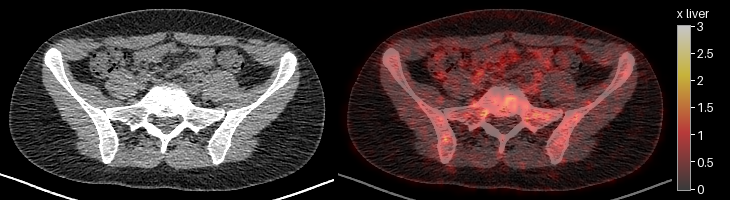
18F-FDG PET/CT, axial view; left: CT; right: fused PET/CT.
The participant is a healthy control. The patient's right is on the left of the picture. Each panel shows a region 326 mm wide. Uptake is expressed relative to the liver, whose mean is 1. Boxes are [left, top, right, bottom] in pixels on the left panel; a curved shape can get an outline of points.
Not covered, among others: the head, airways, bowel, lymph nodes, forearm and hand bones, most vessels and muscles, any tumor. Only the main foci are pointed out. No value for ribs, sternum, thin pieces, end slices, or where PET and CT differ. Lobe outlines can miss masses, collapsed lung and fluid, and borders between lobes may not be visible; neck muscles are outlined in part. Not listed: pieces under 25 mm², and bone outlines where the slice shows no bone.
The slice passes through the pelvis.
On this slice:
Left iliac artery: [196, 73, 202, 80]
Right iliac artery: [139, 70, 147, 75]
Left iliac vein: [185, 81, 199, 94]
Right iliac vein: [136, 76, 147, 89]
Left deep back muscles: [170, 136, 206, 168]; mean uptake 0.2 times the liver's
Right deep back muscles: [119, 136, 158, 166]; mean uptake 0.3 times the liver's
Left gluteus maximus: [231, 142, 255, 157]
Right gluteus maximus: [76, 141, 95, 155]
Left gluteus medius: outline 294,76 296,89 283,111 252,140 237,143 236,133 242,122; mean uptake 0.3 times the liver's
Right gluteus medius: outline 45,70 90,119 96,130 95,140 83,138 60,114 43,84; mean uptake 0.3 times the liver's
Left iliopsoas: [200, 68, 276, 106]; mean uptake 0.3 times the liver's
Right iliopsoas: [68, 70, 136, 106]; mean uptake 0.4 times the liver's
Left ilium: outline 287,52 295,56 293,74 239,121 230,136 226,154 219,163 214,163 208,144 217,128 230,110 252,104 267,91 277,77 280,59; mean uptake 0.8 times the liver's
Right ilium: outline 53,47 61,55 62,69 73,89 88,104 103,112 106,110 104,112 118,139 109,163 102,160 99,133 93,119 46,66 46,52; mean uptake 0.8 times the liver's
Sacrum: outline 163,85 182,90 196,107 222,110 224,114 196,132 189,126 183,127 169,139 166,149 162,149 160,138 148,132 146,127 131,129 126,121 108,117 107,108 136,104 151,88; mean uptake 1.0 times the liver's